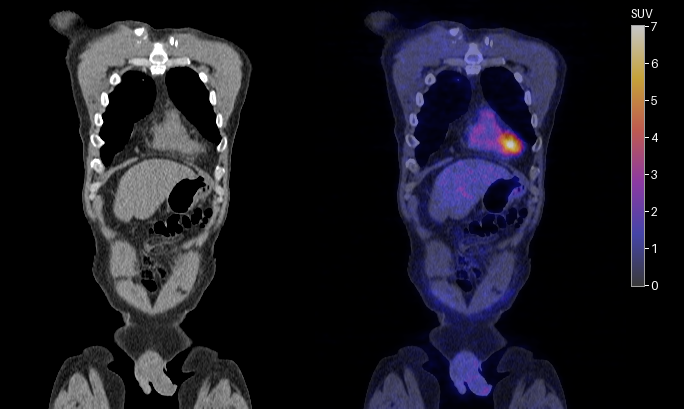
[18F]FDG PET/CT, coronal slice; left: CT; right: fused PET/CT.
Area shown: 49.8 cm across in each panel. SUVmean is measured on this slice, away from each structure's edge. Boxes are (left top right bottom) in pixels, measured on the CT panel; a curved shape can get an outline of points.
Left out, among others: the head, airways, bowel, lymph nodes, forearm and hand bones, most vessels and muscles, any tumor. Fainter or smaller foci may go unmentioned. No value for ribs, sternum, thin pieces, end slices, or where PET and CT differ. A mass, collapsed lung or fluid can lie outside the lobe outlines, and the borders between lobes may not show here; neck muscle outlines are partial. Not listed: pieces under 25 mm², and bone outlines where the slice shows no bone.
The plane lies in the front part of the trunk.
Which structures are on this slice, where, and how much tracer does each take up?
Liver (112 158 195 220): SUVmean 1.4. The right middle lobe is at (100 111 148 164), SUVmean 0.3. Left upper lobe (166 68 220 142): SUVmean 0.3. Right upper lobe, (106 71 154 112), SUVmean 0.3. Stomach (166 174 210 213): SUVmean 0.6. Right ventricle, (152 111 196 157), SUVmean 2.2. Right clavicle: (135 28 142 35). Sternum at (149 43 166 74) and (169 38 173 44). The right ribs are at (110 75 118 83) and (101 94 107 106) and (95 114 101 125) and (90 135 102 143) and (91 158 99 166). Left ribs: (199 73 206 82) and (210 92 214 104) and (216 114 221 127) and (217 139 226 149).